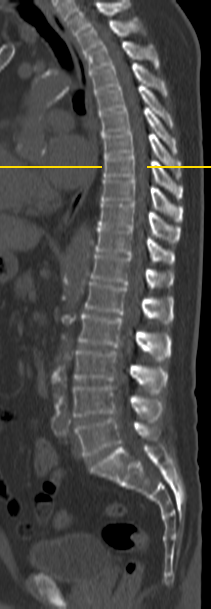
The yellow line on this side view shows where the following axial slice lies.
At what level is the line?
The line runs through the body of T8.
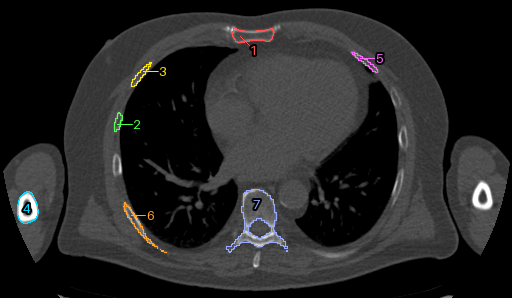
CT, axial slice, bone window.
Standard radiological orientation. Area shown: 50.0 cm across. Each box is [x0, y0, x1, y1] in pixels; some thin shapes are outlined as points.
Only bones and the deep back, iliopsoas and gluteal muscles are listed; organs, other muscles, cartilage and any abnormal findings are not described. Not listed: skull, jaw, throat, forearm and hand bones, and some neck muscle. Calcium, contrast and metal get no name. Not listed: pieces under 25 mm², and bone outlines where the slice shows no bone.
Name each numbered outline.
1: sternum
2: right 6th rib
3: right 5th rib
4: right humerus
5: left 5th rib
6: right 8th rib
7: T8 vertebra
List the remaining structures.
Part of T7: [254, 250, 259, 266]
Left 6th rib: [391, 89, 400, 108]
Left 7th rib: [398, 126, 407, 151]
Left 8th rib: [391, 169, 402, 206]
Left 9th rib: [324, 253, 340, 255]
Right 7th rib: [114, 153, 120, 177]
Left humerus: [471, 179, 492, 210]
Left deep back muscles: [263, 247, 308, 269]
Right deep back muscles: [212, 246, 253, 269]